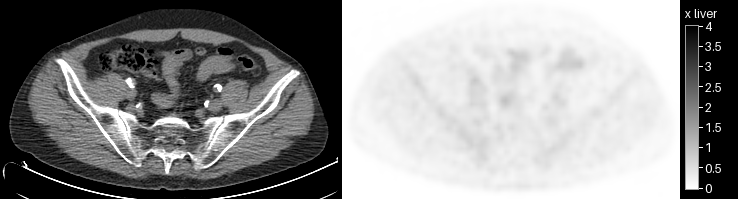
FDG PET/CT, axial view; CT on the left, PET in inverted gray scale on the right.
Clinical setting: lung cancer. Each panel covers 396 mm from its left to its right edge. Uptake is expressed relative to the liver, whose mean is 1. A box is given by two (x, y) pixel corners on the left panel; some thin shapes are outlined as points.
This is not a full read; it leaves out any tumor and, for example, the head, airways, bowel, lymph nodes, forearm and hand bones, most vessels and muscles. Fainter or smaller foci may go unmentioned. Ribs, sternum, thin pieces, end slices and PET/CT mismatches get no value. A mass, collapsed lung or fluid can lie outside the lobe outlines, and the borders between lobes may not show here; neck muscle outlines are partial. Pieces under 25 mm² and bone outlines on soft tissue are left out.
Pelvis.
Structures:
- Left iliac artery: (213, 85)-(221, 91)
- Right iliac artery: (126, 79)-(135, 87)
- Left iliac vein: (209, 99)-(222, 111)
- Right iliac vein: (125, 89)-(135, 99)
- Left deep back muscles: (173, 161)-(191, 175); mean uptake 0.3 times the liver's
- Right deep back muscles: (142, 157)-(162, 173); mean uptake 0.4 times the liver's
- Left gluteus maximus: outline (280, 141) (286, 142) (285, 148) (270, 158) (225, 174) (204, 176) (235, 154) (259, 150); mean uptake 0.3 times the liver's
- Right gluteus maximus: outline (50, 130) (64, 131) (96, 145) (122, 160) (130, 172) (116, 172) (72, 155) (50, 138); mean uptake 0.3 times the liver's
- Left gluteus medius: outline (301, 90) (308, 94) (310, 101) (309, 117) (301, 131) (232, 150) (255, 129) (283, 112); mean uptake 0.3 times the liver's
- Right gluteus medius: outline (40, 76) (48, 78) (62, 102) (90, 123) (100, 133) (102, 141) (87, 138) (69, 128) (44, 124) (36, 118) (32, 110) (31, 94) (34, 83); mean uptake 0.3 times the liver's
- Left gluteus minimus: outline (293, 80) (297, 82) (297, 88) (284, 107) (269, 119) (256, 124) (258, 119) (276, 106) (282, 91)
- Right gluteus minimus: outline (52, 66) (59, 71) (68, 92) (86, 115) (71, 107) (61, 96) (49, 72)
- Left iliopsoas: (220, 71)-(285, 113); mean uptake 0.2 times the liver's
- Right iliopsoas: (73, 64)-(125, 106); mean uptake 0.3 times the liver's
- Left ilium: outline (292, 70) (296, 70) (298, 74) (281, 91) (276, 105) (254, 121) (215, 162) (207, 167) (195, 168) (223, 118) (244, 114) (256, 108); mean uptake 0.4 times the liver's
- Right ilium: outline (57, 59) (68, 65) (82, 90) (92, 101) (99, 106) (117, 110) (137, 166) (118, 153) (94, 119) (73, 99); mean uptake 0.5 times the liver's
- Sacrum: (120, 113)-(221, 171); mean uptake 0.4 times the liver's